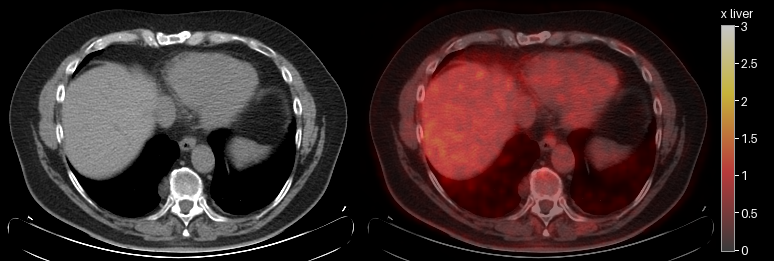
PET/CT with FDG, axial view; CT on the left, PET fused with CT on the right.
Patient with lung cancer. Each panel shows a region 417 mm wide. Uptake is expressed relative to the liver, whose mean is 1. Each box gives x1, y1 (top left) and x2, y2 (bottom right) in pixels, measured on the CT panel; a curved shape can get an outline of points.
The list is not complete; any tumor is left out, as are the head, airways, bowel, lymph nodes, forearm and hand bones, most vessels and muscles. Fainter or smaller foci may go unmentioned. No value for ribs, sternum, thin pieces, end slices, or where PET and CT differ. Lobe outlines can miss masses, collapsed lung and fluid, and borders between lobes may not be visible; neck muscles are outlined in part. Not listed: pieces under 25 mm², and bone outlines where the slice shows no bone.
Lower chest and upper abdomen.
[{"structure": "liver", "location": "x1=62 y1=63 x2=159 y2=176", "uptake": "here 1.0 times the whole liver's mean"}, {"structure": "lower lobe of the left lung", "location": "x1=210 y1=123 x2=294 y2=214", "uptake": "about 0.3 x liver"}, {"structure": "lower lobe of the right lung", "location": "x1=70 y1=136 x2=178 y2=217", "uptake": "about 0.4 x liver"}, {"structure": "middle lobe of the right lung", "location": "x1=78 y1=50 x2=101 y2=68"}, {"structure": "spleen", "location": "x1=233 y1=141 x2=255 y2=164"}, {"structure": "heart muscle", "location": "x1=197 y1=62 x2=259 y2=128", "uptake": "about 0.8 x liver"}, {"structure": "left ventricle", "location": "x1=218 y1=69 x2=252 y2=109"}, {"structure": "right ventricle", "location": "x1=165 y1=53 x2=235 y2=106", "uptake": "about 0.7 x liver"}, {"structure": "aorta", "location": "x1=190 y1=145 x2=215 y2=173", "uptake": "about 0.7 x liver"}, {"structure": "IVC", "location": "x1=153 y1=98 x2=175 y2=127", "uptake": "about 0.7 x liver"}, {"structure": "left paraspinal muscles", "location": "x1=191 y1=219 x2=230 y2=238", "uptake": "about 0.4 x liver"}, {"structure": "right paraspinal muscles", "location": "x1=141 y1=218 x2=181 y2=236", "uptake": "about 0.4 x liver"}, {"structure": "sternum", "location": "x1=157 y1=33 x2=185 y2=45"}, {"structure": "vertebrae (parts of three levels)", "location": "x1=170 y1=168 x2=202 y2=211 and x1=172 y1=210 x2=201 y2=224 and x1=183 y1=230 x2=188 y2=236"}, {"structure": "right ribs", "location": "x1=66 y1=62 x2=76 y2=74 and x1=57 y1=86 x2=63 y2=102 and x1=57 y1=125 x2=62 y2=143 and x1=69 y1=172 x2=93 y2=205 and x1=161 y1=199 x2=171 y2=212"}, {"structure": "left ribs", "location": "x1=256 y1=46 x2=275 y2=56 and x1=282 y1=68 x2=291 y2=83 and x1=294 y1=99 x2=301 y2=115 and x1=295 y1=130 x2=300 y2=148 and x1=271 y1=180 x2=290 y2=207 and x1=200 y1=199 x2=222 y2=220"}]